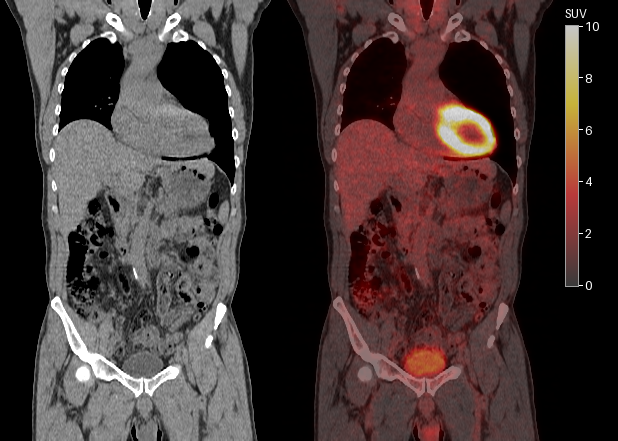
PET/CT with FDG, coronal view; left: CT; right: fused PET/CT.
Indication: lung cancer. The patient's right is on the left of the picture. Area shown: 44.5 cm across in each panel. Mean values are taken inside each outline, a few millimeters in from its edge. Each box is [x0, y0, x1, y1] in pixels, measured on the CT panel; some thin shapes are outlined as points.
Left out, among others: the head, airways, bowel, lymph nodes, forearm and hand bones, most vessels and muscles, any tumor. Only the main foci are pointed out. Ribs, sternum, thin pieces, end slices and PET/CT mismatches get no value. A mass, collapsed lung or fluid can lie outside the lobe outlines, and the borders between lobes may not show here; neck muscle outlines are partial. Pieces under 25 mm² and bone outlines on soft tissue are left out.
The plane lies in the middle of the trunk.
[{"structure": "urinary bladder", "location": "[122, 351, 162, 376]", "uptake": "peak SUV 5.2 in this picture"}, {"structure": "liver", "location": "[54, 120, 180, 234] and [192, 160, 212, 175]", "uptake": "SUVmean 2.1"}, {"structure": "left lower lobe", "location": "outline 216,152 218,154 226,154 224,166 227,169 232,168 232,154 232,181 230,181 227,173 215,160 209,159 208,156 and [187, 156, 195, 159] and [164, 158, 174, 159]"}, {"structure": "right middle lobe", "location": "[59, 88, 118, 128]", "uptake": "SUVmean 0.6, well below the liver"}, {"structure": "left upper lobe", "location": "[157, 41, 231, 140]", "uptake": "SUVmean 0.2, well below the liver"}, {"structure": "right upper lobe", "location": "[62, 39, 123, 95]", "uptake": "SUVmean 0.5, well below the liver"}, {"structure": "pancreas", "location": "[161, 193, 177, 215] and [115, 208, 129, 226]", "uptake": "SUVmean 1.7, below the liver"}, {"structure": "spleen", "location": "[218, 201, 228, 222]"}, {"structure": "stomach", "location": "[159, 161, 210, 207]", "uptake": "SUVmean 1.4, below the liver"}, {"structure": "left thyroid lobe", "location": "[146, 0, 160, 27]", "uptake": "SUVmean 2.2, similar to the liver"}, {"structure": "right thyroid lobe", "location": "[130, 0, 145, 29]", "uptake": "SUVmean 2.6, above the liver"}, {"structure": "myocardium", "location": "outline 161,103 176,103 194,113 201,114 207,120 212,131 214,139 212,151 209,153 195,153 194,155 163,153 152,127 153,122 160,124 168,147 176,152 202,152 211,147 211,139 202,122 190,113 174,112 166,117 161,117 159,113 159,105", "uptake": "SUVmean 8.3, well above the liver"}, {"structure": "right atrium", "location": "[110, 99, 149, 147]", "uptake": "SUVmean 1.9, similar to the liver"}, {"structure": "left ventricle", "location": "[163, 114, 210, 151] and [150, 109, 161, 121]", "uptake": "SUVmean 6.8, well above the liver"}, {"structure": "right ventricle", "location": "[142, 122, 159, 151]", "uptake": "SUVmean 1.8, similar to the liver"}, {"structure": "aorta", "location": "[122, 47, 162, 115] and [131, 214, 147, 282]", "uptake": "SUVmean 1.6, below the liver"}, {"structure": "left external iliac or femoral artery", "location": "[176, 345, 182, 350]"}, {"structure": "right external iliac artery", "location": "[108, 336, 113, 344]"}, {"structure": "left external iliac or femoral vein", "location": "[174, 351, 182, 361]"}, {"structure": "right external iliac or femoral vein", "location": "[106, 345, 112, 357]"}, {"structure": "portal and splenic vein", "location": "[101, 175, 124, 192] and [159, 205, 163, 211]", "uptake": "SUVmean 1.4, below the liver"}, {"structure": "pulmonary artery", "location": "[144, 77, 163, 100]", "uptake": "SUVmean 1.8, similar to the liver"}, {"structure": "right gluteus medius", "location": "[45, 327, 53, 352]"}, {"structure": "right gluteus minimus", "location": "[54, 313, 65, 354]", "uptake": "SUVmean 0.5"}, {"structure": "left iliopsoas", "location": "[183, 308, 215, 393]", "uptake": "SUVmean 0.7"}, {"structure": "right iliopsoas", "location": "[68, 312, 107, 354] and [65, 385, 86, 404]", "uptake": "SUVmean 0.7"}, {"structure": "left pubic bone", "location": "[144, 366, 177, 395]", "uptake": "SUVmean 1.7"}, {"structure": "left ilium", "location": "[214, 302, 224, 327] and [206, 336, 210, 346]", "uptake": "SUVmean 1.2"}, {"structure": "right ilium, acetabulum and pubic bone", "location": "outline 54,297 59,298 72,326 81,342 85,345 87,353 100,355 122,372 136,379 141,379 142,389 138,395 116,378 105,380 100,376 96,376 91,364 73,352 68,342 62,319 51,305", "uptake": "SUVmean 1.3"}, {"structure": "left clavicle", "location": "outline 174,13 179,15 178,22 174,27 166,31 162,38 159,38 168,17", "uptake": "SUVmean 1.0"}, {"structure": "right clavicle", "location": "[106, 13, 122, 31]", "uptake": "SUVmean 1.1"}, {"structure": "right femur", "location": "[75, 364, 89, 382]"}, {"structure": "right ribs", "location": "[101, 32, 114, 42] and [82, 41, 89, 48] and [70, 53, 75, 61] and [61, 68, 67, 76] and [58, 84, 63, 93] and [56, 105, 59, 115] and [53, 126, 57, 134] and [50, 150, 53, 160] and [52, 180, 55, 189]"}, {"structure": "left ribs", "location": "[173, 32, 187, 42] and [197, 41, 204, 50] and [213, 54, 219, 63] and [222, 69, 226, 78] and [225, 86, 229, 97] and [229, 107, 232, 117] and [232, 129, 237, 140] and [234, 156, 238, 166] and [230, 184, 235, 192]"}]